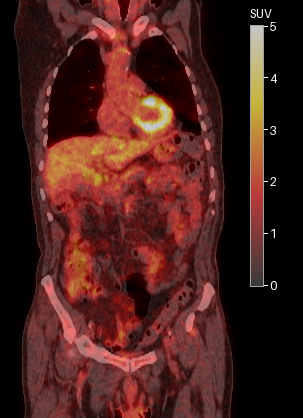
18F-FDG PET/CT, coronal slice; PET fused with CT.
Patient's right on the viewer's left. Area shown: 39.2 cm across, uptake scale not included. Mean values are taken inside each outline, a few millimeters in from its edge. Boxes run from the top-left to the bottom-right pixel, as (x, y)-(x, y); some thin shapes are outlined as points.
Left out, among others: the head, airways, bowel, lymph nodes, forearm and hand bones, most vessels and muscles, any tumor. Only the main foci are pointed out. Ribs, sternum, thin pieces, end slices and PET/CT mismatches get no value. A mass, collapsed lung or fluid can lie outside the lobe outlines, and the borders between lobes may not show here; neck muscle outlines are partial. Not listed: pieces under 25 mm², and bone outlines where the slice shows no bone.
The plane lies in the middle of the trunk.
[{"structure": "urinary bladder", "location": "(120, 352)-(138, 357)"}, {"structure": "liver", "location": "(43, 135)-(161, 196)", "uptake": "SUVmean about 2.4"}, {"structure": "right lower lobe", "location": "(48, 137)-(65, 145)"}, {"structure": "right middle lobe", "location": "(48, 99)-(100, 140)", "uptake": "SUVmean about 0.4"}, {"structure": "left upper lobe", "location": "(137, 36)-(199, 134)", "uptake": "SUVmean about 0.4"}, {"structure": "right upper lobe", "location": "(49, 39)-(103, 106)", "uptake": "SUVmean about 0.4"}, {"structure": "pancreas", "location": "(100, 167)-(145, 203)", "uptake": "SUVmean about 1.7"}, {"structure": "stomach", "location": "(153, 139)-(181, 162)", "uptake": "SUVmean about 1.9"}, {"structure": "left thyroid lobe", "location": "(126, 0)-(136, 21)", "uptake": "SUVmean about 1.5"}, {"structure": "right thyroid lobe", "location": "(109, 0)-(119, 21)", "uptake": "SUVmean about 1.5"}, {"structure": "myocardium", "location": "outline (148, 97) (163, 99) (173, 111) (173, 125) (165, 134) (160, 136) (141, 136) (133, 128) (134, 122) (142, 131) (154, 133) (166, 125) (167, 112) (160, 104) (144, 104) (142, 101)", "uptake": "SUVmean about 3.2"}, {"structure": "right atrium", "location": "(97, 99)-(129, 134)", "uptake": "SUVmean about 1.8"}, {"structure": "left ventricle", "location": "(130, 103)-(166, 132)", "uptake": "SUVmean about 3.3"}, {"structure": "aorta", "location": "(107, 52)-(136, 113)", "uptake": "SUVmean about 1.9"}, {"structure": "left external iliac or femoral artery", "location": "(167, 328)-(171, 335)"}, {"structure": "left femoral artery", "location": "(174, 362)-(175, 366)"}, {"structure": "right external iliac artery", "location": "(88, 321)-(92, 327)"}, {"structure": "left external iliac or femoral vein", "location": "(163, 334)-(169, 351)"}, {"structure": "left femoral vein", "location": "(168, 354)-(173, 365)"}, {"structure": "right external iliac or femoral vein", "location": "(89, 328)-(94, 336)"}, {"structure": "portal and splenic vein", "location": "(95, 156)-(101, 164)"}, {"structure": "pulmonary artery", "location": "(126, 75)-(143, 93)", "uptake": "SUVmean about 1.9"}, {"structure": "right gluteus medius", "location": "(40, 309)-(42, 320)"}, {"structure": "right gluteus minimus", "location": "(43, 294)-(56, 335)", "uptake": "SUVmean about 0.8"}, {"structure": "left iliopsoas", "location": "(172, 296)-(201, 366)", "uptake": "SUVmean about 0.8"}, {"structure": "right iliopsoas", "location": "outline (59, 296) (81, 313) (87, 328) (86, 335) (78, 335) (76, 333) (75, 324) (60, 303) and (57, 362)-(75, 380)", "uptake": "SUVmean about 0.8"}, {"structure": "left ilium", "location": "(198, 283)-(213, 310) and (186, 313)-(193, 331)", "uptake": "SUVmean about 1.1"}, {"structure": "left pubic bone", "location": "(130, 351)-(155, 370)", "uptake": "SUVmean about 1.6"}, {"structure": "right hip bone", "location": "outline (45, 276) (51, 277) (56, 299) (72, 322) (74, 336) (86, 336) (93, 345) (102, 347) (115, 356) (126, 358) (127, 370) (123, 370) (111, 363) (97, 361) (89, 355) (84, 355) (78, 350) (74, 340) (69, 342) (65, 338) (62, 321) (41, 282)", "uptake": "SUVmean about 1.4"}, {"structure": "left clavicle", "location": "(133, 17)-(147, 35)", "uptake": "SUVmean about 1.4"}, {"structure": "right clavicle", "location": "(92, 17)-(114, 36)", "uptake": "SUVmean about 1.1"}, {"structure": "right femur", "location": "(68, 349)-(74, 357)"}, {"structure": "right ribs", "location": "(81, 32)-(96, 38) and (67, 47)-(72, 55) and (53, 67)-(56, 78) and (46, 86)-(50, 95) and (45, 103)-(48, 111) and (43, 120)-(47, 126) and (43, 133)-(47, 145) and (39, 159)-(42, 170) and (40, 187)-(44, 198) and (48, 212)-(51, 220)"}, {"structure": "left ribs", "location": "(149, 28)-(161, 36) and (172, 45)-(176, 53) and (185, 67)-(188, 76) and (191, 84)-(195, 95) and (197, 105)-(199, 113) and (200, 122)-(204, 128) and (205, 139)-(209, 149) and (210, 167)-(213, 177) and (209, 189)-(214, 200)"}]